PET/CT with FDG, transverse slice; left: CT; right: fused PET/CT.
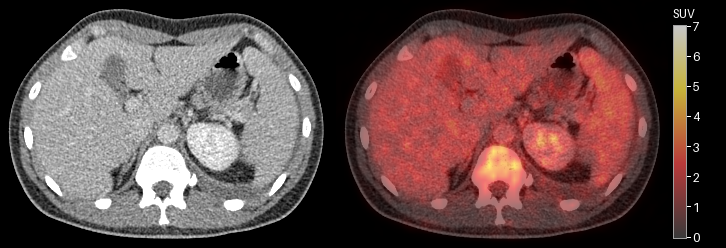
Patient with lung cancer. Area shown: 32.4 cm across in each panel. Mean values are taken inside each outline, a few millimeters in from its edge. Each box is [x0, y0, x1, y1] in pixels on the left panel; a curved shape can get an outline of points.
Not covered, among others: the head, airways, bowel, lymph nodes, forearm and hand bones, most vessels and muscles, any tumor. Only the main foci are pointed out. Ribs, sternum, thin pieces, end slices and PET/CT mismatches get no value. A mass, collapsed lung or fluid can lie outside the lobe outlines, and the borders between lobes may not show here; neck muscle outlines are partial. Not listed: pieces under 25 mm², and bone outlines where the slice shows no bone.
The slice passes through the abdomen.
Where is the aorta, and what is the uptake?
At [157, 123, 179, 144]; mean SUV 2.0, similar to the liver.
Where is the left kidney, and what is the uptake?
At [186, 123, 239, 170]; mean SUV 2.6, above the liver.
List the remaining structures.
Left ribs: [289, 74, 299, 90] and [303, 117, 310, 136] and [271, 174, 285, 194] and [189, 176, 195, 185] and [225, 200, 242, 210]
IVC: [128, 115, 153, 142]; mean SUV 2.0, similar to the liver
Left adrenal: [182, 114, 193, 125]
Spleen: [242, 48, 298, 187]; mean SUV 2.4, above the liver
Right adrenal: [123, 143, 139, 170]
Vertebrae (parts of two levels): [135, 146, 188, 208] and [149, 199, 176, 222]; mean SUV 3.5
Right paraspinal muscles: [103, 195, 157, 224]; mean SUV 0.6
Stomach with its contents: [198, 51, 245, 108]; mean SUV 1.4, below the liver
Right ribs: [63, 48, 74, 59] and [31, 82, 40, 97] and [25, 128, 31, 147] and [46, 175, 60, 194] and [95, 200, 108, 208]
Portal or splenic vein: [125, 95, 141, 110] and [223, 109, 244, 121]
Pancreas: [240, 106, 250, 121] and [194, 95, 204, 107]
Left paraspinal muscles: [171, 195, 230, 225]; mean SUV 0.7
Gallbladder: [103, 55, 124, 84]; mean SUV 2.1, similar to the liver
Liver: [32, 37, 237, 198]; mean SUV 2.0